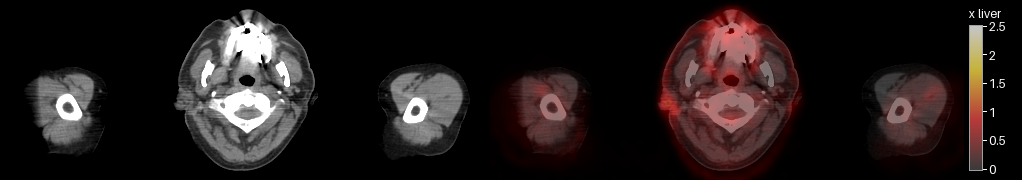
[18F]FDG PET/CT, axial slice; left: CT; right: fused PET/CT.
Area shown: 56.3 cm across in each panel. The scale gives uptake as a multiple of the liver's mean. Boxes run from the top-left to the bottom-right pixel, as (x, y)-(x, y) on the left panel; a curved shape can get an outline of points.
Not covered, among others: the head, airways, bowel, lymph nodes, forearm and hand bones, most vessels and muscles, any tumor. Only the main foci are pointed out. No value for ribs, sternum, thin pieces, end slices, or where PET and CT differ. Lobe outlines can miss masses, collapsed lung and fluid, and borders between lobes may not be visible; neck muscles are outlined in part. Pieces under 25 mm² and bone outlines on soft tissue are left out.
Level of the upper cervical spine.
| Structure | Location | Uptake |
|---|---|---|
| left humerus | (404, 97)-(426, 122) | mean uptake 0.2 times the liver's |
| right humerus | (56, 94)-(81, 119) | mean uptake 0.3 times the liver's |
| cervical vertebrae (parts of two levels) | outline (237, 93) (241, 93) (240, 102) (232, 112) (236, 118) (249, 121) (266, 113) (256, 106) (256, 94) (265, 96) (269, 107) (273, 108) (259, 124) (248, 131) (210, 106) (214, 99) (221, 100) and (241, 95)-(254, 105) | - |